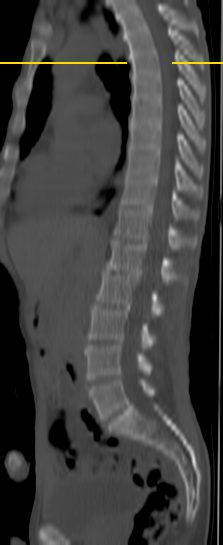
The yellow line on this side view shows where the following axial slice lies.
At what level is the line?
The slice is at T6.
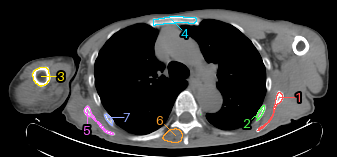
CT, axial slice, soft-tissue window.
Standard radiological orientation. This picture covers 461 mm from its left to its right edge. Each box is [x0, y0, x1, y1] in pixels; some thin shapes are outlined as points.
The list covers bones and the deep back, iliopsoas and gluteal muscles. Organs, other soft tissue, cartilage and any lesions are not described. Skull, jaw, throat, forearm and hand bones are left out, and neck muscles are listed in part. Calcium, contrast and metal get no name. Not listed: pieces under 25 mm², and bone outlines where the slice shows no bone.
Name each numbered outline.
1: left scapula
2: left rib 6
3: right humerus
4: sternum
5: right scapula
6: right paraspinal muscles
7: right rib 6
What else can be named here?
Part of T5: [184, 137, 187, 143]
T6: [176, 91, 196, 117] and [172, 121, 200, 132]
Left rib 2: [232, 24, 242, 31]
Left rib 3: [252, 40, 260, 49]
Left rib 4: [263, 58, 269, 68]
Left rib 5: [266, 78, 270, 90]
Right rib 2: [108, 30, 116, 37]
Right rib 3: [91, 52, 96, 63]
Right rib 4: [89, 75, 93, 85]
Right rib 5: [94, 94, 99, 104]
Right rib 7: [132, 131, 158, 140]
Left humerus: [292, 36, 308, 54]
Left paraspinal muscles: [190, 129, 210, 141]